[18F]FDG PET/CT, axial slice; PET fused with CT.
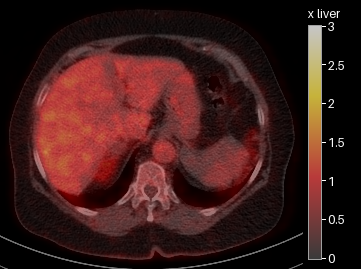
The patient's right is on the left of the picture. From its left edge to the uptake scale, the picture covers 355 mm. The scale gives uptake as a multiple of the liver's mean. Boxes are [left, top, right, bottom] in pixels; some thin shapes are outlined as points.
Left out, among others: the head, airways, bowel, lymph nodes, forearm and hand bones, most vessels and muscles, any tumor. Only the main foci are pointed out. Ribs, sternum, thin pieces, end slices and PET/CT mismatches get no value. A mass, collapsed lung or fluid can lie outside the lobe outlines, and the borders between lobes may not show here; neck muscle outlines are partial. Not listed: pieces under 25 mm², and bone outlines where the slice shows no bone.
Level of the lung bases and upper abdomen.
Right adrenal at [108, 141, 126, 157]. The liver is at [38, 53, 184, 194], here 1.0 times the whole liver's mean. The lower lobe of the left lung is at outline 175,172 193,190 204,193 220,193 241,184 242,186 219,203 194,205 177,193. The lower lobe of the right lung is at outline 131,158 132,176 123,195 112,203 85,206 71,203 66,198 65,195 82,199 105,192 115,185. The spleen is at [180, 136, 248, 186], about 0.5 x liver. The stomach with its contents is at [161, 70, 201, 141], about 0.7 x liver. Aorta [152, 140, 175, 162]: about 0.9 x liver. IVC [118, 124, 142, 140]: about 0.9 x liver. Portal or splenic vein: [116, 78, 125, 100]. Left paraspinal muscles [154, 207, 201, 231]: about 0.3 x liver. Right paraspinal muscles [98, 206, 145, 232]: about 0.3 x liver. Vertebrae (parts of two levels) [132, 162, 169, 209] and [147, 205, 153, 220]: about 0.7 x liver. The right ribs are at [37, 86, 47, 105] and [34, 151, 45, 178] and [117, 184, 136, 204] and [76, 207, 97, 215]. The left ribs are at [258, 107, 263, 125] and [249, 160, 261, 183] and [167, 187, 178, 202] and [199, 208, 216, 215].